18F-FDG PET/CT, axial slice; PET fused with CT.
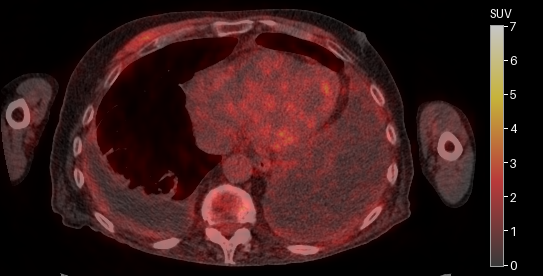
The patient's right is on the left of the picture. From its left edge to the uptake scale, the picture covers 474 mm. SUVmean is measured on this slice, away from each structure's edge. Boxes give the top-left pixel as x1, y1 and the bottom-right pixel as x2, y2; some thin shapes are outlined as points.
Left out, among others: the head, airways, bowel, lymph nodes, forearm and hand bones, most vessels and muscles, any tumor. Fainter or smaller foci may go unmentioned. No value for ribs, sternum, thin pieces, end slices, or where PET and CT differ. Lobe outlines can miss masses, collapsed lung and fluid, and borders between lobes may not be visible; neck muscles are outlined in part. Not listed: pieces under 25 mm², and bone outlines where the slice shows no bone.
Thoracic level.
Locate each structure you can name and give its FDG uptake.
On this slice:
Right lower lobe: x1=97 y1=100 x2=220 y2=197 and x1=159 y1=177 x2=171 y2=191 and x1=147 y1=185 x2=156 y2=191; SUVmean 0.4
Right middle lobe: x1=97 y1=38 x2=236 y2=117; SUVmean 0.4
Left upper lobe: outline 261,34 283,34 314,43 327,49 342,63 335,69 308,54 266,47 257,41; SUVmean 0.7
Myocardium: outline 304,63 330,68 339,77 339,97 327,121 305,141 287,150 278,150 271,143 296,134 328,104 332,93 331,78 317,70 298,74 257,111 254,122 249,116 249,105 266,86; SUVmean 1.7
Left atrium: x1=252 y1=128 x2=267 y2=142
Right atrium: x1=184 y1=66 x2=247 y2=148; SUVmean 1.3
Left ventricle: x1=255 y1=71 x2=331 y2=142; SUVmean 1.7
Right ventricle: x1=220 y1=49 x2=303 y2=107; SUVmean 1.4
Aorta: x1=223 y1=154 x2=251 y2=182; SUVmean 1.6
Inferior vena cava: x1=195 y1=134 x2=231 y2=153
Left deep back muscles: x1=237 y1=242 x2=277 y2=264; SUVmean 0.7
Right deep back muscles: x1=183 y1=240 x2=220 y2=261; SUVmean 0.7
Left humerus: x1=438 y1=131 x2=461 y2=160; SUVmean 1.1
Right humerus: x1=6 y1=99 x2=29 y2=128; SUVmean 0.7
Sternum: x1=214 y1=20 x2=252 y2=35
Vertebrae (parts of two levels): x1=203 y1=185 x2=254 y2=224 and outline 206,229 217,231 228,240 235,232 245,235 247,241 238,242 234,246 231,254 233,264 224,261 226,255 223,248 219,242 208,238 and x1=237 y1=229 x2=250 y2=241; SUVmean 2.0
Right ribs: x1=104 y1=68 x2=119 y2=87 and x1=83 y1=106 x2=93 y2=124 and x1=74 y1=137 x2=80 y2=156 and x1=75 y1=169 x2=83 y2=187 and x1=95 y1=212 x2=113 y2=231 and x1=154 y1=238 x2=179 y2=247
Left ribs: x1=332 y1=43 x2=350 y2=61 and x1=371 y1=86 x2=384 y2=105 and x1=386 y1=126 x2=394 y2=144 and x1=388 y1=165 x2=396 y2=184 and x1=360 y1=206 x2=380 y2=228 and x1=288 y1=246 x2=317 y2=253